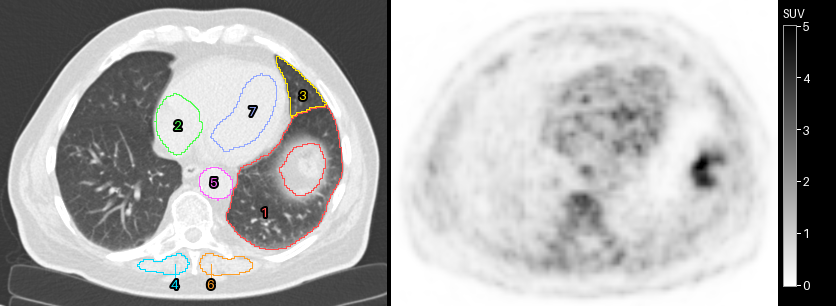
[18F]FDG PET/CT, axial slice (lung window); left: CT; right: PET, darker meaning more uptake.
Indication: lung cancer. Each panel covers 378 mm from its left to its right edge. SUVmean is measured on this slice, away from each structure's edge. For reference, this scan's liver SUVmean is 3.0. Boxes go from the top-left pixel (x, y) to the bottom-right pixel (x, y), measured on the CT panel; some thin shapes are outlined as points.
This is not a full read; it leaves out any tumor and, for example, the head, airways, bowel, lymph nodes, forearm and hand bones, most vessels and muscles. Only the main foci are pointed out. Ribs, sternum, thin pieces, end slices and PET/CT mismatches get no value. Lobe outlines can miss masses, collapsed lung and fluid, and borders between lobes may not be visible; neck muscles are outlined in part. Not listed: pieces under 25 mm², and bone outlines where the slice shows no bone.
Chest.
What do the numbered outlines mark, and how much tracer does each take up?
1: left lower lobe, SUVmean 0.6, well below the liver
2: right atrium, SUVmean 1.5, below the liver
3: left upper lobe, SUVmean 0.5, well below the liver
4: right deep back muscles, SUVmean 1.7
5: aorta, SUVmean 1.2, well below the liver
6: left deep back muscles, SUVmean 1.3
7: left ventricle, SUVmean 1.8, below the liver
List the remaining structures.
Right lower lobe: (56, 119) to (181, 251); SUVmean 0.6, well below the liver
Right middle lobe: (68, 50) to (175, 140); SUVmean 0.4, well below the liver
Myocardium: outline (256, 67) (275, 71) (284, 85) (286, 104) (270, 143) (258, 154) (236, 160) (225, 152) (250, 144) (265, 129) (276, 106) (276, 81) (262, 72) (253, 75) (241, 88) (232, 111) (215, 125) (210, 135) (206, 132) (206, 119) (234, 82); SUVmean 1.6, below the liver
Left atrium: (206, 139) to (222, 154)
Right ventricle: (173, 58) to (256, 121); SUVmean 1.4, below the liver
Inferior vena cava: (168, 147) to (189, 157)
Sternum: (189, 29) to (214, 43)
Vertebrae (parts of two levels): (154, 192) to (230, 258) and (190, 250) to (199, 268); SUVmean 2.4
Right ribs: (99, 49) to (119, 69) and (59, 98) to (76, 129) and (46, 148) to (55, 174) and (56, 198) to (75, 234) and outline (169, 225) (173, 232) (151, 253) (127, 260) (113, 260) (108, 257) (113, 253) (139, 249)
Left ribs: (317, 81) to (339, 117) and (342, 136) to (350, 163) and (331, 185) to (344, 212) and outline (310, 238) (315, 238) (306, 248) (284, 260) (265, 258) (265, 256) (287, 252) (300, 242)
There is a focus of increased uptake in the chest, left of the midline (peak above SUV 5, the top of the scale), at (304, 158) to (316, 171).